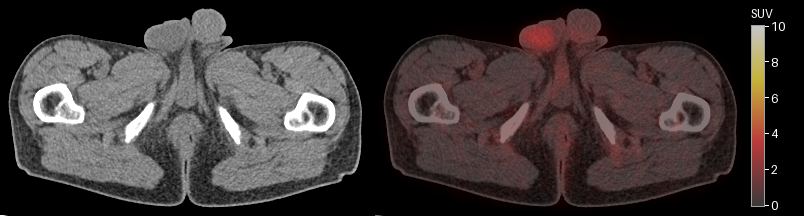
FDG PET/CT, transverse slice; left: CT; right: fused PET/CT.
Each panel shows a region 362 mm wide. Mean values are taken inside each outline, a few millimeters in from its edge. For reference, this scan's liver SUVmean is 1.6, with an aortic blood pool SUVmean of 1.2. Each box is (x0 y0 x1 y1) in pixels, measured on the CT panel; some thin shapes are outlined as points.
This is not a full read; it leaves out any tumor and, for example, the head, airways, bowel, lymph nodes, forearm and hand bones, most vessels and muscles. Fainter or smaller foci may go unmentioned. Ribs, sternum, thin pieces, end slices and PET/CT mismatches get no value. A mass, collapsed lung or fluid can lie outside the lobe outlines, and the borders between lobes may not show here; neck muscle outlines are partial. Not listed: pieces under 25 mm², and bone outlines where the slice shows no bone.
The slice passes through the pelvis.
Left gluteus maximus, (216 141 327 187), mean SUV 0.5. The right gluteus maximus is at (40 130 159 184), mean SUV 0.5. The left ischiopubic ramus and ischium are at (217 105 241 143). Right ischiopubic ramus and ischium at outline 151,102 152,112 144,126 138,134 126,141 126,125. Left femur (285 92 334 130): mean SUV 0.5. Right femur (33 83 83 123): mean SUV 0.5.